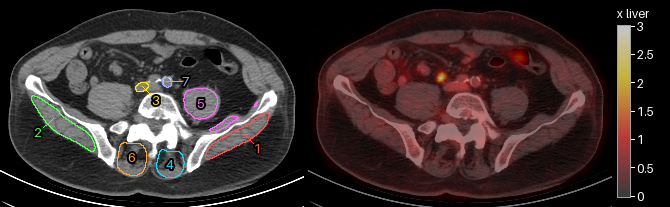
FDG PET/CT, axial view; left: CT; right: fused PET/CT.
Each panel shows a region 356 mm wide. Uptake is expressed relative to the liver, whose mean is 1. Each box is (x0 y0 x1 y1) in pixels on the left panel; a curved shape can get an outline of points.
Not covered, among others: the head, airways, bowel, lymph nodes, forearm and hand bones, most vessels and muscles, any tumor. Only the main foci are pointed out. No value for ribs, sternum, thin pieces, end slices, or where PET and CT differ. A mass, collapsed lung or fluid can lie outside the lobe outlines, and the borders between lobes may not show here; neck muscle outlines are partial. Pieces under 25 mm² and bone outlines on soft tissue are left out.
Pelvis.
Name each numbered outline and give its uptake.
1: left gluteus medius, mean uptake 0.2 times the liver's
2: right gluteus medius, mean uptake 0.3 times the liver's
3: right common iliac vein
4: left deep back muscles, mean uptake 0.2 times the liver's
5: left iliopsoas, mean uptake 0.3 times the liver's
6: right deep back muscles, mean uptake 0.3 times the liver's
7: left common iliac artery
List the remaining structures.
Right common iliac artery: (148 74 160 83)
Left common iliac vein: (149 84 160 90)
Right psoas: (88 83 131 117); mean uptake 0.4 times the liver's
Right iliacus: (65 105 91 121)
Left ilium: outline 269,91 276,98 273,105 211,141 198,166 191,171 187,169 188,158 202,136 221,133 245,120 257,109 263,96; mean uptake 0.4 times the liver's
Right ilium: outline 30,76 38,78 43,90 70,114 103,129 107,141 115,150 111,165 98,155 97,144 86,127 67,116 58,105 26,86; mean uptake 0.5 times the liver's
Sacrum: (110 122 127 133) and (182 131 190 137)
Vertebra: (139 93 185 124) and outline 142,126 146,126 154,137 159,136 165,129 171,132 169,142 164,139 155,144 156,152 153,156 149,154 153,148 150,141 145,138 132,139; mean uptake 0.5 times the liver's
There is also increased uptake at (130 74 135 80) (peak uptake 2.8 times the liver's mean), outside the named organs.